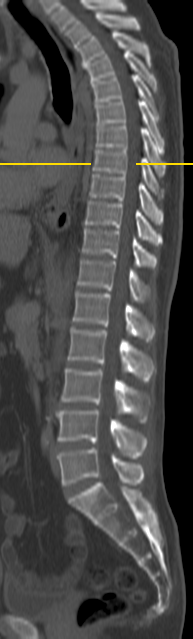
The yellow line on this side view shows where the following axial slice lies.
The line crosses the T8 vertebral body.
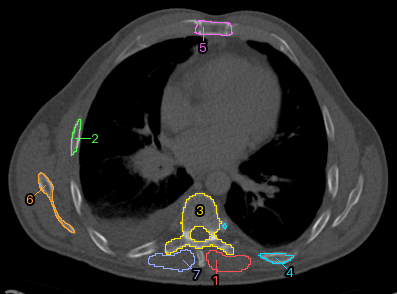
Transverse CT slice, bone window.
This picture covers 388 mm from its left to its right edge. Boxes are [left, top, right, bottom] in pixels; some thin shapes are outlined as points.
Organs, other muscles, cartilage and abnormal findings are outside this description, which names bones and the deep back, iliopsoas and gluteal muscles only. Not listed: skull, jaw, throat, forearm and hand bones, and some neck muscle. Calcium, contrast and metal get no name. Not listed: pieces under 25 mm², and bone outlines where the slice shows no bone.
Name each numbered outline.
1: left paraspinal muscles
2: right rib 5
3: T8
4: left rib 8
5: sternum
6: right scapula
7: right paraspinal muscles
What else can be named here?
Part of T7: [197, 250, 204, 264]
Left rib 4: [281, 43, 299, 64]
Left rib 5: [323, 107, 333, 140]
Left rib 6: [328, 165, 338, 198]
Left rib 7: [306, 212, 328, 243]
Right rib 4: [115, 36, 144, 63]
Right rib 6: [71, 181, 80, 214]
Right rib 7: [89, 229, 113, 254]
Right rib 8: [129, 241, 157, 257]
Left scapula: outline 360,177 362,187 358,200 345,217 333,226 335,219 345,208 349,194 357,185